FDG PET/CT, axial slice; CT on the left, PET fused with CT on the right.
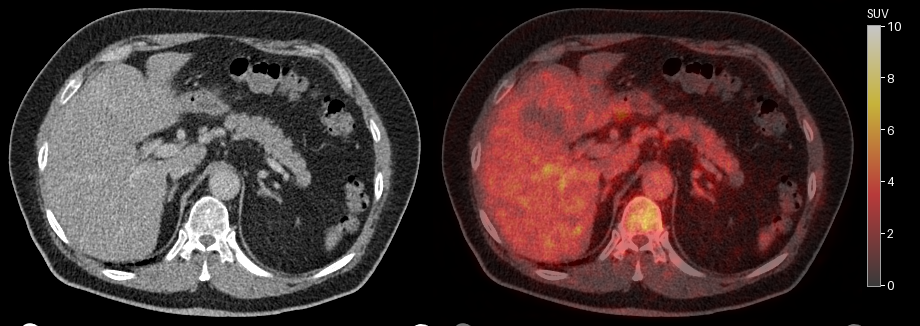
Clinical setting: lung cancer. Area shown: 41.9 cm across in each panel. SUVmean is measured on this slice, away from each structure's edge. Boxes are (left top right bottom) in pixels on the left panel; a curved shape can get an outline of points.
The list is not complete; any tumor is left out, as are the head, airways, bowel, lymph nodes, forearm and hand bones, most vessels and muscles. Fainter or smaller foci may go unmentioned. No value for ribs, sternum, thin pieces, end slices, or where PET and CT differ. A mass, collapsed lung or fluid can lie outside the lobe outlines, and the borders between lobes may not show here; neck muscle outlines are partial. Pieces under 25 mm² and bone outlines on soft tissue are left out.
The slice passes through the abdomen.
On this slice:
Left adrenal gland: (257 179 280 201)
Right adrenal gland: (168 185 176 201)
Liver: (47 53 206 261); SUVmean about 3.2
Pancreas: outline 231,113 261,117 273,127 280,128 292,142 292,150 306,163 309,184 297,186 290,168 273,158 263,144 227,129 225,120; SUVmean about 2.6
Spleen: (324 223 343 250)
Stomach: (182 85 230 115); SUVmean about 2.1; within 1 cm of its outline or inside it: peak SUV 4.9 in this picture
Aorta: (208 170 240 199); SUVmean about 3.5
Inferior vena cava: (168 162 195 179); SUVmean about 3.0
Portal and splenic vein: (144 142 178 158) and (268 159 287 179); SUVmean about 2.5
Left deep back muscles: (210 257 276 296); SUVmean about 1.1
Right deep back muscles: (142 256 200 289); SUVmean about 1.0
Vertebrae (parts of two levels): (182 197 232 259) and (201 260 209 279)
Right ribs: (60 80 79 102) and (39 143 47 170) and (48 211 67 242) and (167 231 186 258) and (104 271 133 279)
Left ribs: (370 120 380 141) and (376 174 381 199) and outline 231,232 234,233 234,241 241,253 266,273 258,274 251,271 235,257 227,241 and (313 254 352 276)
Focal uptake in the spine, at (194 201 224 230): peak SUV 6.5 in this picture.